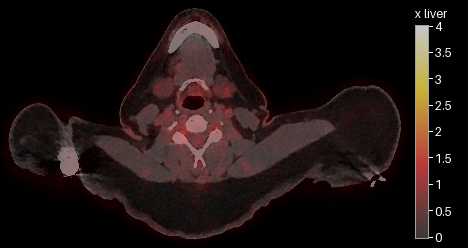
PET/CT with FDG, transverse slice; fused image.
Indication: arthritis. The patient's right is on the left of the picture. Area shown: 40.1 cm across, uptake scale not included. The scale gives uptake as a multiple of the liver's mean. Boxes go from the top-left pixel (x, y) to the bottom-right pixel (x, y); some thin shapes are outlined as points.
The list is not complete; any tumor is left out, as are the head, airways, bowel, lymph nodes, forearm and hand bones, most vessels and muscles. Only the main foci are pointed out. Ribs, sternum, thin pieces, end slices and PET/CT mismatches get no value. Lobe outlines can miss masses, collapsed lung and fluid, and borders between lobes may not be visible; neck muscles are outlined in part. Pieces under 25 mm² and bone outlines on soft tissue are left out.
Level of the middle cervical spine.
Left deep back muscles (part) at (206, 153) to (226, 173). Cervical vertebrae (parts of two levels): (185, 116) to (206, 129) and (204, 130) to (221, 151) and (173, 133) to (195, 152).